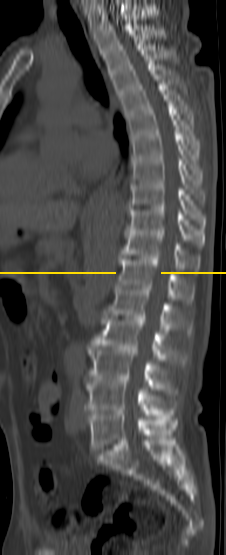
Sagittal CT along the spine; the yellow line, broken over the vertebra, marks the level of the next picture.
Level: T12.
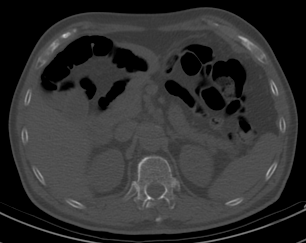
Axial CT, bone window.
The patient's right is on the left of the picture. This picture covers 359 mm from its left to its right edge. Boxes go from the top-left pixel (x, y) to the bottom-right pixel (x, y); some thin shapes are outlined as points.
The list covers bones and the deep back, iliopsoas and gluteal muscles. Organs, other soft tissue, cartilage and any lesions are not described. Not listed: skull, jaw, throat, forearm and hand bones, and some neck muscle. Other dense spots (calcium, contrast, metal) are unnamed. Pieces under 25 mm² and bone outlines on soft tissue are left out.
On this slice:
- Part of T11: (147, 202) to (151, 206)
- T12 vertebra: (137, 156) to (174, 206) and (136, 196) to (144, 209)
- Left 8th rib: (270, 80) to (278, 95)
- Left 9th rib: (279, 117) to (285, 132)
- Left 10th rib: (266, 162) to (276, 179)
- Left 11th rib: (226, 198) to (242, 205)
- Right 7th rib: (36, 60) to (44, 67)
- Right 8th rib: (25, 89) to (30, 105)
- Right 9th rib: (22, 128) to (26, 143)
- Right 10th rib: (33, 166) to (44, 184)
- Right 11th rib: (66, 199) to (84, 208)
- Right 12th rib: (126, 188) to (134, 197)
- Left deep back muscles: (165, 200) to (215, 221)
- Right deep back muscles: (96, 202) to (152, 220)